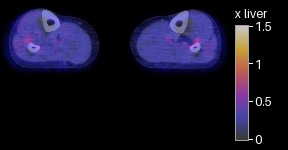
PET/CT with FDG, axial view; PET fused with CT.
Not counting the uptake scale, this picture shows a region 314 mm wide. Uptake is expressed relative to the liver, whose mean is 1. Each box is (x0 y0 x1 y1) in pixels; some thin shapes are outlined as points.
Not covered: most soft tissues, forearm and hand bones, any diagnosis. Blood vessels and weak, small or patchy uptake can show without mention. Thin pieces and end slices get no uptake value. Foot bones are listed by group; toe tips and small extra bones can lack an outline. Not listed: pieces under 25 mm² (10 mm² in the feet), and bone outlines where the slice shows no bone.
Lower legs.
Left fibula at (190 42 199 51). The right fibula is at (28 42 39 51). Left tibia (170 11 188 33): about 0.2 x liver. Right tibia, (42 10 59 31), about 0.2 x liver.